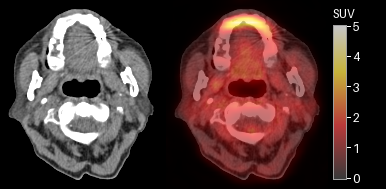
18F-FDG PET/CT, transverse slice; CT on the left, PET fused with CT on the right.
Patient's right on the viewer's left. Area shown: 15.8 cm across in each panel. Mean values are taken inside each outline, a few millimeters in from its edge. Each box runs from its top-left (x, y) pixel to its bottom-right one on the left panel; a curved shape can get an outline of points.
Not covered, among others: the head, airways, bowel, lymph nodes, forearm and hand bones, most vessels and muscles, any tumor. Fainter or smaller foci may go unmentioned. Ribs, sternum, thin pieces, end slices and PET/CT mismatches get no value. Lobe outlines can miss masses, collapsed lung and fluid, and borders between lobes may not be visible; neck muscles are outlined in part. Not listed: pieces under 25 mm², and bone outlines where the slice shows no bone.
Level of the upper cervical spine.
Structures:
- Cervical vertebrae (parts of two levels): outline (66, 103) (70, 103) (74, 111) (71, 119) (63, 126) (78, 134) (97, 134) (93, 140) (88, 143) (80, 142) (64, 133) (58, 110) and (75, 103) to (97, 117) and (100, 104) to (108, 120) and (117, 107) to (122, 113) and (44, 109) to (57, 123)
Focal uptake at the level of the upper neck, over 4 cm in front of the spine, near the midline, at (58, 17) to (100, 31): peak SUV 4.5 in this picture.